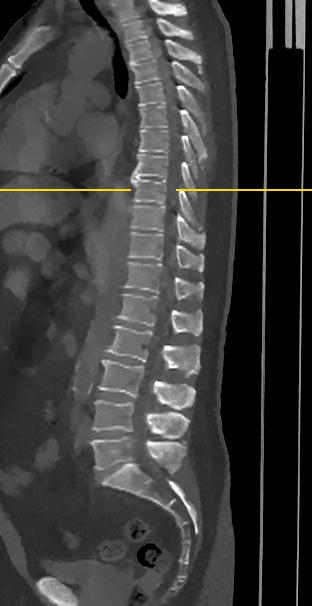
Sagittal CT along the spine; the yellow line, broken over the vertebra, marks the level of the next picture.
The line runs through the body of T9.
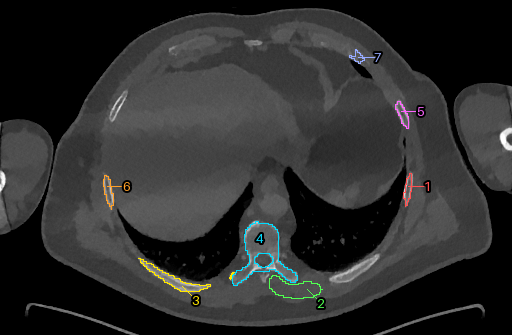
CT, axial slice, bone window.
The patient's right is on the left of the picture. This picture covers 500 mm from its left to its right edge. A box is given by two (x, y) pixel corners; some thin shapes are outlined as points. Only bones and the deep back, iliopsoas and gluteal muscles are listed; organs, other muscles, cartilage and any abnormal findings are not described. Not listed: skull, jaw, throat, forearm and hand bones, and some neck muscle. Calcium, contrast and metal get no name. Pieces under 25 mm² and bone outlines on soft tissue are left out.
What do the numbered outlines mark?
1: left rib 8
2: left paraspinal muscles
3: right rib 9
4: T9
5: left rib 7
6: right rib 8
7: left rib 6
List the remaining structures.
Part of T8: (262, 275)-(268, 283)
Left rib 9: outline (375, 255) (379, 255) (376, 260) (348, 282) (329, 280) (330, 276) (345, 272)
Right rib 7: (109, 90)-(126, 121)
Sternum: (250, 41)-(258, 44)
Left humerus: (500, 126)-(511, 150)
Right humerus: (0, 172)-(5, 191)
Right paraspinal muscles: (212, 276)-(260, 302)